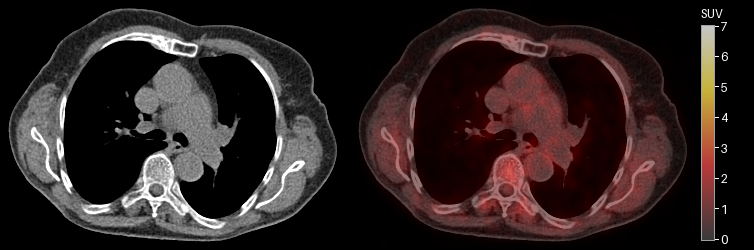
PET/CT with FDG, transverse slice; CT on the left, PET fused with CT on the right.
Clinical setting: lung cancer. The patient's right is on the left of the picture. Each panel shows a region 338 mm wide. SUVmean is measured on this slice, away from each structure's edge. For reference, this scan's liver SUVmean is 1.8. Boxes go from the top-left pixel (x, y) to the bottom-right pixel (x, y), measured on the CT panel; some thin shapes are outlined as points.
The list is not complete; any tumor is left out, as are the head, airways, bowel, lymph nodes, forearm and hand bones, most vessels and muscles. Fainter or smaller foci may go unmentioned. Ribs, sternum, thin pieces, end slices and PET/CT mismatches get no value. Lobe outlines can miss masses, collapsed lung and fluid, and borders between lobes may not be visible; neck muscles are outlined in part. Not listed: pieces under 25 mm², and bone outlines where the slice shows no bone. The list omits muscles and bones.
Thoracic level.
| Structure | Location | Uptake |
|---|---|---|
| left lower lobe | (181, 165) to (246, 218) | SUVmean about 0.5, well below the liver |
| right lower lobe | outline (153, 142) (166, 144) (144, 157) (134, 183) (120, 195) (106, 203) (94, 203) (81, 195) (78, 190) (97, 191) (114, 184) | - |
| left upper lobe | (201, 54) to (275, 198) | SUVmean about 0.5, well below the liver |
| right upper lobe | (65, 42) to (174, 190) | SUVmean about 0.4, well below the liver |
| aorta | (155, 63) to (192, 101) and (175, 151) to (203, 181) | SUVmean about 1.1, below the liver |
| pulmonary artery | (164, 96) to (220, 164) | SUVmean about 1.1, below the liver |